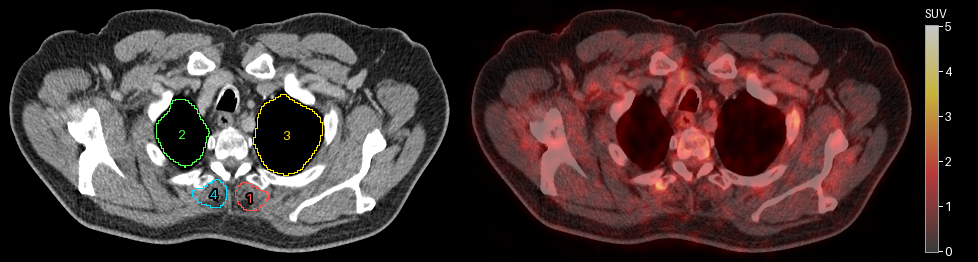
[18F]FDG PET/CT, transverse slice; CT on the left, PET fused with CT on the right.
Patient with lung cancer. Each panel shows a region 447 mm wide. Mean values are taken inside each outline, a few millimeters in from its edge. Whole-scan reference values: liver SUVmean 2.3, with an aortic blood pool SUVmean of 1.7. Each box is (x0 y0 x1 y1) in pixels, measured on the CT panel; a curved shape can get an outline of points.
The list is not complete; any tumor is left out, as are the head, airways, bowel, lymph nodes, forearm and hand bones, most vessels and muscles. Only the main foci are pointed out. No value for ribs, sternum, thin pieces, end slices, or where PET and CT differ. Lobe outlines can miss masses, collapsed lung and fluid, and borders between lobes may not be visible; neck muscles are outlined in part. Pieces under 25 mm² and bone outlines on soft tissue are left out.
The slice passes through the thoracic inlet.
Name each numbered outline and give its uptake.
1: left deep back muscles, SUVmean 0.8
2: right upper lobe, SUVmean 0.5, well below the liver
3: left upper lobe, SUVmean 0.5, well below the liver
4: right deep back muscles, SUVmean 1.0
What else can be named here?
Left clavicle: (246 54 276 78); SUVmean 1.3
Right clavicle: (186 52 214 74); SUVmean 1.2
Right humerus: (68 104 90 124)
Left scapula: outline 373,129 380,132 385,146 372,156 360,185 362,192 374,200 373,206 359,212 356,192 345,186 307,204 294,219 290,219 289,215 301,203 358,171 363,141; SUVmean 1.1
Right scapula: (68 108 118 194); SUVmean 1.0
Vertebrae (parts of three levels): (221 128 233 134) and (215 135 247 158) and (210 164 229 180) and (238 164 249 173) and (195 174 212 187) and (247 174 266 189); SUVmean 1.7
Right ribs: (149 93 171 121) and (207 137 214 148) and (147 145 165 164) and (175 172 198 182)
Left ribs: (286 76 314 104) and (324 111 336 144) and (248 138 251 146) and (260 166 322 185)